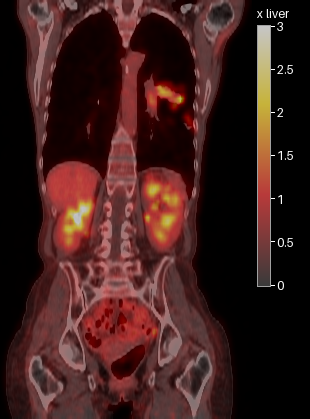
[18F]FDG PET/CT, coronal slice; fused image.
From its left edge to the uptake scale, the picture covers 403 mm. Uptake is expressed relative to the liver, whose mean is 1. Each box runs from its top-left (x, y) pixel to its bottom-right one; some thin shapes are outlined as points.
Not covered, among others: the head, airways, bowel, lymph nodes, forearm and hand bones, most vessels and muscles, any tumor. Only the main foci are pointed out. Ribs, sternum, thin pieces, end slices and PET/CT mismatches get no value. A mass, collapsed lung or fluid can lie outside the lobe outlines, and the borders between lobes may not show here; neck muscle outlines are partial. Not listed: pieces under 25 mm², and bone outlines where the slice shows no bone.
The plane lies in the middle of the trunk.
The left kidney is at (142, 184) to (181, 249), mean uptake 1.4 times the liver's. Right kidney (53, 206) to (91, 249): mean uptake 1.6 times the liver's. The liver is at (47, 163) to (96, 208), here 1.0 times the whole liver's mean. Left lower lobe (137, 78) to (193, 196): mean uptake 0.2 times the liver's. Right lower lobe (43, 69) to (121, 177): mean uptake 0.2 times the liver's. Left upper lobe, (131, 13) to (195, 108), mean uptake 0.1 times the liver's. Right upper lobe, (51, 9) to (123, 102), mean uptake 0.1 times the liver's. The spleen is at (165, 172) to (184, 199) and (147, 181) to (151, 183), mean uptake 0.8 times the liver's. Aorta (122, 53) to (143, 133): mean uptake 0.7 times the liver's. Pulmonary artery: (147, 88) to (154, 108). Left gluteus maximus: (194, 313) to (206, 337). Right gluteus maximus at (31, 313) to (42, 343). The left gluteus medius is at outline (169, 266) (175, 266) (178, 269) (185, 305) (200, 334) (206, 338) (207, 346) (197, 346) (187, 328) (177, 321) (177, 316) (166, 293) (167, 269), mean uptake 0.3 times the liver's. The right gluteus medius is at outline (57, 269) (62, 269) (66, 278) (65, 309) (57, 324) (52, 325) (40, 352) (34, 355) (32, 352) (33, 344) (40, 334) (51, 285) (56, 277), mean uptake 0.4 times the liver's. The left gluteus minimus is at outline (174, 319) (176, 319) (176, 321) (179, 322) (179, 324) (182, 325) (182, 327) (186, 331) (186, 334) (188, 335) (189, 340) (191, 341) (191, 346) (189, 346) (189, 344) (187, 343) (185, 335) (181, 334) (181, 331) (178, 330) (178, 328) (174, 324). Right gluteus minimus: (49, 335) to (59, 352) and (62, 319) to (64, 324). The left psoas is at (136, 194) to (141, 230). Right psoas: (94, 194) to (102, 227). The left ilium and acetabulum are at (149, 256) to (181, 365), mean uptake 0.3 times the liver's. The left inferior pubic (ischiopubic) ramus and ischium are at (148, 372) to (154, 387). Right ilium and acetabulum (59, 263) to (85, 371): mean uptake 0.4 times the liver's. Right inferior pubic (ischiopubic) ramus and ischium at (88, 375) to (95, 390). Sacrum, (81, 278) to (151, 309), mean uptake 0.6 times the liver's. The left clavicle is at (182, 3) to (189, 12). The right clavicle is at (64, 0) to (76, 8). Left femur, (177, 353) to (211, 418) and (175, 344) to (181, 352), mean uptake 0.2 times the liver's. Right femur, (29, 356) to (61, 409), mean uptake 0.2 times the liver's. Left humerus (206, 0) to (233, 30): mean uptake 0.1 times the liver's. Right humerus (29, 0) to (49, 24): mean uptake 0.2 times the liver's. Left scapula: (203, 19) to (217, 43) and (202, 78) to (210, 112) and (196, 6) to (198, 12). The right scapula is at outline (50, 9) (52, 27) (44, 50) (37, 105) (34, 96) (34, 78) (40, 52) (40, 34) (37, 25) (39, 22) (45, 21) and (59, 3) to (63, 8), mean uptake 0.4 times the liver's. Vertebrae (parts of 12 levels), (114, 0) to (121, 2) and (133, 0) to (143, 2) and outline (105, 0) (107, 3) (120, 3) (121, 12) (125, 16) (130, 15) (134, 3) (140, 3) (137, 9) (137, 18) (135, 21) (134, 18) (117, 18) (118, 13) (116, 9) (108, 8) (105, 5) and (118, 19) to (135, 33) and (121, 34) to (130, 46) and (114, 128) to (128, 140) and (110, 141) to (134, 158) and (107, 159) to (135, 180) and (106, 181) to (134, 199) and (103, 200) to (110, 215) and (125, 203) to (132, 215) and (98, 219) to (110, 237) and (121, 222) to (135, 237) and (94, 238) to (109, 255) and (121, 241) to (138, 255) and (87, 260) to (140, 284), mean uptake 0.6 times the liver's. Right ribs at outline (99, 3) (104, 3) (104, 5) (108, 6) (108, 8) (101, 8) (100, 12) (94, 12) (93, 15) (88, 15) (87, 18) (84, 18) (86, 13) (89, 12) (89, 9) (93, 9) (94, 6) (98, 6) and (114, 16) to (116, 21) and (65, 28) to (71, 37) and (56, 47) to (60, 55) and (51, 63) to (54, 71) and (47, 81) to (50, 90) and (45, 97) to (50, 105) and (44, 113) to (47, 121) and (42, 134) to (46, 143) and (40, 156) to (42, 168) and (42, 184) to (44, 193) and (51, 206) to (55, 215). Left ribs at (141, 6) to (156, 12) and (158, 13) to (174, 24) and (136, 19) to (139, 24) and (183, 34) to (188, 40) and (191, 50) to (194, 58) and (194, 69) to (198, 77) and (195, 88) to (198, 93) and (193, 103) to (197, 112) and (193, 119) to (197, 130) and (193, 138) to (196, 149) and (194, 159) to (197, 171) and (192, 188) to (195, 196) and (185, 209) to (187, 218).
On PET there is increased uptake at (149, 188) to (157, 193), (163, 216) to (171, 224) and (166, 197) to (168, 199), in or next to the left kidney (brightest of these: peak uptake 2.4 times the liver's mean). On PET there is increased uptake at (65, 203) to (90, 230), in or next to the right kidney (peak above 3 times the liver's mean, the top of the scale).
There is a focus of increased uptake in the left lung field, in or next to the left upper lobe (peak uptake 2.5 times the liver's mean), at (174, 97) to (183, 105). A focus of increased uptake lies in the chest, left of the midline, at (157, 84) to (171, 96); peak uptake 2.0 times the liver's mean.